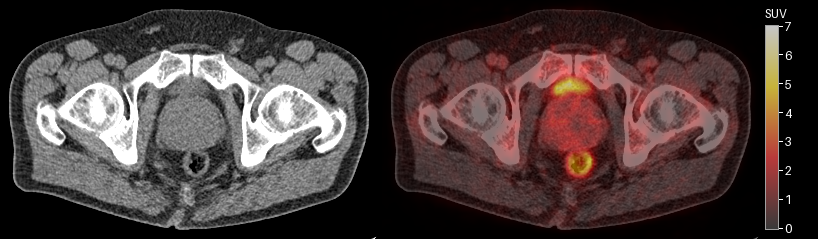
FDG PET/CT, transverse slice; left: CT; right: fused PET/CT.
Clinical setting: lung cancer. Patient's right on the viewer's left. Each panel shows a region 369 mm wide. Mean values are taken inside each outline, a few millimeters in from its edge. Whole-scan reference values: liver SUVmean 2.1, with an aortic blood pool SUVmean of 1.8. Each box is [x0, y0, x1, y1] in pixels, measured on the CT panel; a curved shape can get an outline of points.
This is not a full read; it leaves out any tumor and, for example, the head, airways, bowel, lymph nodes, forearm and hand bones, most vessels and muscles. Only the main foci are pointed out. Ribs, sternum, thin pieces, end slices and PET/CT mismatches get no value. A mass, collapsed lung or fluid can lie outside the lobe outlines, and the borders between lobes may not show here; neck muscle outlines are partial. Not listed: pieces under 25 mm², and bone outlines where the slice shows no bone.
Pelvic level.
Anatomy and uptake:
Bladder: [172, 82, 204, 92]
Left femoral artery: [265, 56, 275, 66]
Right femoral artery: [104, 53, 114, 64]
Left femoral vein: [255, 59, 266, 70]
Right femoral vein: [115, 56, 126, 67]
Left gluteus maximus: [204, 153, 338, 215]; mean SUV 0.5
Right gluteus maximus: [33, 142, 163, 212]; mean SUV 0.4
Right gluteus medius: [27, 94, 35, 110]
Left iliopsoas muscle: [272, 60, 304, 83]; mean SUV 0.7
Right iliopsoas muscle: [78, 60, 107, 78]; mean SUV 0.6
Left acetabulum, ischium and pubis: outline 196,55 224,56 225,63 234,72 259,89 251,102 251,118 254,121 261,119 287,136 272,146 258,164 245,166 242,163 245,106 242,87 238,83 229,83 220,89 204,78 194,77 193,58; mean SUV 1.4
Right acetabulum, ischium and pubis: outline 163,50 187,55 188,71 162,88 149,81 143,81 138,87 135,98 136,160 132,164 122,163 100,140 99,133 123,118 130,118 130,104 123,86 149,70; mean SUV 1.4
Left femur: [258, 85, 346, 151]; mean SUV 0.7
Right femur: [35, 83, 122, 144]; mean SUV 0.6
There is also increased uptake at [189, 155, 209, 172] (SUV up to 5.0 here), outside the named organs.